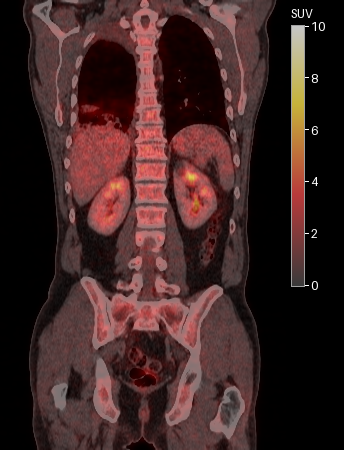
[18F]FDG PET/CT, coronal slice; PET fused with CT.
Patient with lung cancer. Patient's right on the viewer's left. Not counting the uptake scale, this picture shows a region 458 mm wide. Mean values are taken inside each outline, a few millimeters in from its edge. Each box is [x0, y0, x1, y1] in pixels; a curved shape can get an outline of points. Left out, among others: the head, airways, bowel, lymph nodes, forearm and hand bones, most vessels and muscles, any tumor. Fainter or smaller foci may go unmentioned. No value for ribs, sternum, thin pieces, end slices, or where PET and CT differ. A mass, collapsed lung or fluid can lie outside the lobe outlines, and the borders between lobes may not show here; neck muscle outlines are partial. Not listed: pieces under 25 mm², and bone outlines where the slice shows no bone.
The plane lies in the back part of the trunk.
[{"structure": "left kidney", "location": "[173, 161, 216, 228]", "uptake": "mean SUV 2.5"}, {"structure": "right kidney", "location": "[87, 176, 130, 235]", "uptake": "mean SUV 2.8"}, {"structure": "liver", "location": "[70, 129, 129, 205]", "uptake": "mean SUV 2.3"}, {"structure": "lower lobe of the left lung", "location": "[159, 45, 228, 141]", "uptake": "mean SUV 0.6"}, {"structure": "lower lobe of the right lung", "location": "[78, 71, 135, 132] and [114, 124, 118, 128] and [108, 116, 111, 119]", "uptake": "mean SUV 0.9"}, {"structure": "upper lobe of the left lung", "location": "[159, 15, 218, 80]", "uptake": "mean SUV 0.5"}, {"structure": "upper lobe of the right lung", "location": "[79, 39, 133, 85]", "uptake": "mean SUV 0.6"}, {"structure": "pancreas", "location": "[196, 161, 206, 168]"}, {"structure": "spleen", "location": "[172, 124, 233, 190]", "uptake": "mean SUV 2.0"}, {"structure": "aorta", "location": "[157, 60, 162, 72]"}, {"structure": "left paraspinal muscles", "location": "[148, 0, 165, 10]", "uptake": "mean SUV 1.1"}, {"structure": "right paraspinal muscles", "location": "[120, 0, 137, 14]", "uptake": "mean SUV 0.9"}, {"structure": "right gluteus maximus", "location": "[40, 328, 53, 385] and [54, 424, 74, 449] and [44, 403, 55, 419]", "uptake": "mean SUV 0.6"}, {"structure": "left gluteus medius", "location": "[204, 296, 248, 383]", "uptake": "mean SUV 0.8"}, {"structure": "right gluteus medius", "location": "[49, 283, 90, 374]", "uptake": "mean SUV 0.7"}, {"structure": "left gluteus minimus", "location": "[208, 364, 217, 376]"}, {"structure": "left psoas muscle", "location": "[166, 206, 184, 284]", "uptake": "mean SUV 0.8"}, {"structure": "right psoas muscle", "location": "[117, 206, 133, 261]", "uptake": "mean SUV 0.8"}, {"structure": "left iliac bone and ischium", "location": "outline 213,285 221,287 222,293 212,302 208,312 200,322 198,332 198,363 201,371 199,385 191,396 191,404 186,417 173,425 168,425 166,423 166,412 171,410 176,400 178,382 191,355 189,349 181,344 180,334 191,304 196,302 201,294", "uptake": "mean SUV 1.6"}, {"structure": "right iliac bone", "location": "[80, 276, 110, 350]", "uptake": "mean SUV 1.9"}, {"structure": "right pelvic bone", "location": "[93, 356, 118, 421]", "uptake": "mean SUV 1.6"}, {"structure": "sacrum", "location": "[106, 294, 187, 340]", "uptake": "mean SUV 2.0"}, {"structure": "left clavicle", "location": "[199, 0, 212, 5]"}, {"structure": "right clavicle", "location": "[63, 0, 75, 1]"}, {"structure": "left femur", "location": "[210, 386, 243, 438]", "uptake": "mean SUV 0.5"}, {"structure": "right femur", "location": "[52, 382, 66, 410]", "uptake": "mean SUV 0.3"}, {"structure": "left scapula", "location": "outline 212,2 217,6 232,4 238,7 234,15 234,38 243,71 242,85 245,102 242,113 238,111 238,101 241,93 241,73 233,37 223,23 212,18 209,8", "uptake": "mean SUV 1.4"}, {"structure": "right scapula", "location": "outline 46,0 50,0 50,8 48,11 48,18 50,19 50,20 52,21 56,26 58,26 59,29 61,30 62,32 68,32 69,30 71,30 72,28 76,28 78,24 78,31 77,33 70,33 69,35 66,36 65,38 63,39 61,43 61,46 60,47 60,65 59,66 59,68 58,69 58,72 57,73 57,76 56,77 56,85 57,86 57,98 58,99 58,106 59,107 59,110 61,112 61,125 57,125 57,122 55,119 55,111 56,110 56,105 57,104 57,97 56,96 56,94 57,93 56,91 56,73 57,72 57,67 59,65 59,60 60,59 59,57 59,41 57,37 55,35 54,35 53,32 51,31 50,29 49,29 49,26 47,25 47,24 45,23 45,22 43,21 41,18 38,18 37,15 36,14 34,14 33,12 33,7 34,6 36,6 37,4 41,4 42,2 45,2", "uptake": "mean SUV 0.8"}, {"structure": "vertebrae (parts of 17 levels)", "location": "[140, 0, 147, 8] and [133, 9, 157, 18] and [133, 17, 156, 35] and [136, 36, 155, 50] and [137, 51, 155, 65] and [139, 66, 152, 78] and [138, 79, 155, 93] and [137, 94, 158, 108] and [136, 109, 161, 123] and [134, 126, 165, 141] and [136, 144, 165, 158] and [135, 163, 165, 179] and [134, 184, 167, 201] and [135, 206, 165, 226] and [135, 231, 163, 250] and [129, 257, 141, 269] and [156, 257, 165, 269] and [117, 274, 141, 290] and [156, 279, 179, 293]", "uptake": "mean SUV 2.8"}, {"structure": "right ribs", "location": "[120, 19, 129, 27] and [130, 32, 134, 38] and [84, 34, 93, 46] and [75, 56, 81, 68] and [72, 77, 76, 87] and [71, 96, 75, 108] and [70, 112, 75, 126] and [67, 137, 70, 147] and [64, 159, 69, 168] and [65, 182, 69, 192] and [70, 208, 73, 222]"}, {"structure": "left ribs", "location": "[185, 9, 191, 14] and [158, 19, 165, 25] and [204, 28, 212, 38] and [215, 49, 221, 59] and [221, 69, 226, 80] and [225, 88, 230, 100] and [227, 107, 231, 119] and [230, 129, 235, 141] and [234, 156, 238, 166] and [234, 187, 238, 198] and [229, 219, 234, 233]"}]
On PET there is increased uptake at [184, 171, 196, 185], [192, 195, 199, 211] and [202, 187, 206, 194], in or next to the left kidney (highest among them: SUV up to 7.2 here). On PET there is increased uptake at [103, 216, 108, 220], [105, 191, 109, 196] and [110, 182, 122, 190], in or next to the right kidney (highest among them: SUV up to 5.4 here).